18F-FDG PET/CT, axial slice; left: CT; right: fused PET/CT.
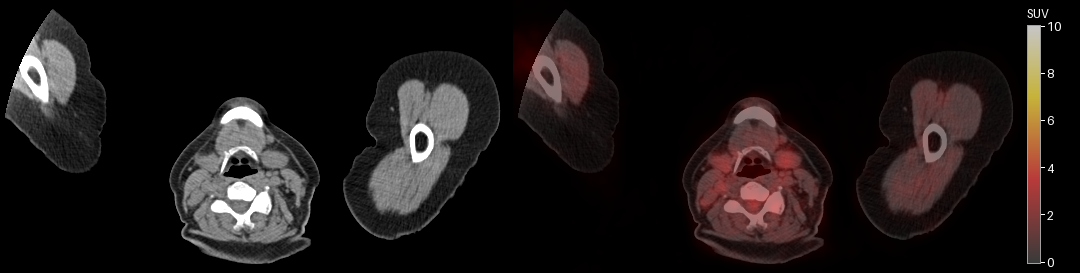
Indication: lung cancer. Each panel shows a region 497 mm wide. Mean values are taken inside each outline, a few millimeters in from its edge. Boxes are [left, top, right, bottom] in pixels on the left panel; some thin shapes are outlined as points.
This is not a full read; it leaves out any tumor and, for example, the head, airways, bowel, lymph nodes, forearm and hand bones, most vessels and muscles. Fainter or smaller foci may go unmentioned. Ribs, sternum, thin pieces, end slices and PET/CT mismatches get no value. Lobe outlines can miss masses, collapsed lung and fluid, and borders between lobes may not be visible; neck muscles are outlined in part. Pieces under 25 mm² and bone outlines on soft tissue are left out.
Level of the middle cervical spine.
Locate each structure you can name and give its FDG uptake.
Outlined structures:
- Left humerus: [410, 123, 433, 162]; SUVmean 0.6
- Right humerus: [20, 54, 48, 101]; SUVmean 0.7
- Cervical vertebrae (parts of two levels): [228, 182, 254, 200] and [249, 191, 271, 214] and [212, 201, 223, 206] and outline 223,204 238,215 243,215 254,208 260,210 252,210 248,216 253,227 244,224 235,229 235,224 238,221 230,212 212,210 215,205